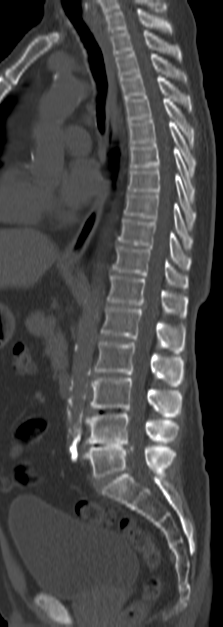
CT, side view through the middle of the spine, bone window.
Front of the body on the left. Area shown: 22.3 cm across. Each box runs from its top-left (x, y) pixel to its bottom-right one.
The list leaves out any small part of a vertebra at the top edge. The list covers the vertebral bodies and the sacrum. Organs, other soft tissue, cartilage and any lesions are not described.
The C7 vertebra is at (102, 0) to (116, 10) (cut by the top edge). T1 at (108, 13) to (124, 29). The T2 vertebra is at (111, 33) to (130, 53). T3 at (116, 54) to (138, 74). The T4 vertebra is at (121, 76) to (144, 95). T5: (125, 99) to (150, 119). T6 at (130, 122) to (155, 143). T7 at (131, 147) to (159, 167). T8: (130, 171) to (159, 191). T9: (125, 195) to (157, 218). T10 at (121, 220) to (155, 245). The T11 vertebra is at (115, 249) to (149, 275). T12: (109, 276) to (144, 305). L1 at (103, 309) to (141, 338). L2: (97, 342) to (133, 374). L3 at (92, 378) to (130, 407). The L4 vertebra is at (89, 414) to (127, 443). L5 at (89, 444) to (125, 474). The sacrum and coccyx are at (102, 471) to (196, 617).